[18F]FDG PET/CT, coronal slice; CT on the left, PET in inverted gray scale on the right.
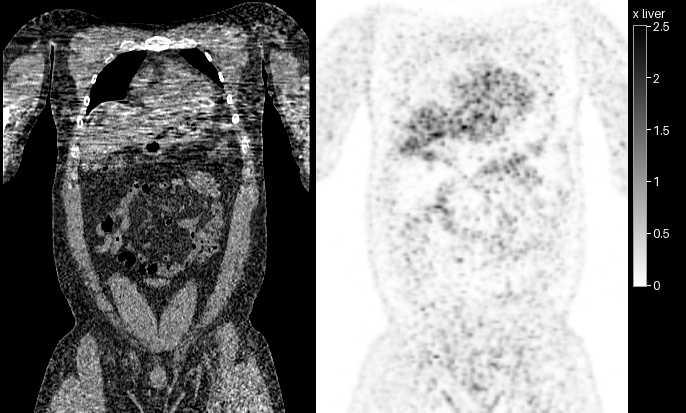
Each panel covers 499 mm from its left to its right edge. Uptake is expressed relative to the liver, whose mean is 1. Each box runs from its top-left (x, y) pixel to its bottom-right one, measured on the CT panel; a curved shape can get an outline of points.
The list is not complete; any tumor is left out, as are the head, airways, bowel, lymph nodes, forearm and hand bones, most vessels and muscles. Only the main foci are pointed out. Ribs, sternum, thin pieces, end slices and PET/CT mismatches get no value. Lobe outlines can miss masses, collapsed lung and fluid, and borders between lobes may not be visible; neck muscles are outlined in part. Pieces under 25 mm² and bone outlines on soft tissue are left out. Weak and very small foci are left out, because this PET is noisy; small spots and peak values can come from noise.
The plane lies in the front part of the trunk.
The gallbladder is at (90, 152) to (106, 172), mean uptake 0.1 times the liver's. Liver (79, 103) to (181, 173): here 1.0 times the whole liver's mean. The right middle lobe is at (86, 72) to (134, 113), mean uptake 0.2 times the liver's. The left upper lobe is at outline (182, 51) (199, 51) (203, 54) (216, 70) (223, 88) (182, 58), mean uptake 0.2 times the liver's. Right upper lobe (101, 53) to (144, 72): mean uptake 0.1 times the liver's. Stomach, (140, 122) to (199, 157), mean uptake 0.4 times the liver's; in or next to it: peak uptake 2.1 times the liver's mean. Myocardium, (180, 78) to (215, 116), mean uptake 0.7 times the liver's. Right atrium (132, 70) to (145, 90): mean uptake 0.7 times the liver's. Left ventricle, (188, 85) to (211, 112), mean uptake 0.8 times the liver's. Right ventricle (143, 62) to (191, 113): mean uptake 0.9 times the liver's. The left iliopsoas is at (220, 330) to (224, 340). Right humerus: (2, 105) to (8, 125). Sternum: (143, 37) to (173, 50). The right ribs are at (105, 59) to (109, 62) and (92, 75) to (95, 82) and (84, 97) to (88, 104) and (77, 119) to (81, 126) and (71, 145) to (78, 154). Left ribs: (205, 53) to (210, 61) and (218, 73) to (222, 81) and (227, 95) to (231, 103) and (232, 114) to (237, 122) and (242, 139) to (248, 151).